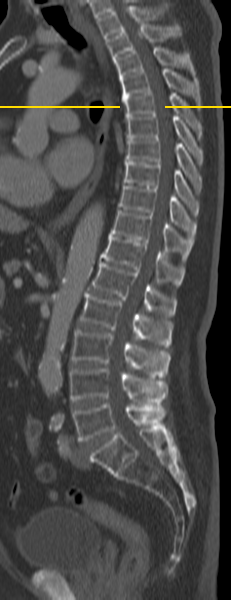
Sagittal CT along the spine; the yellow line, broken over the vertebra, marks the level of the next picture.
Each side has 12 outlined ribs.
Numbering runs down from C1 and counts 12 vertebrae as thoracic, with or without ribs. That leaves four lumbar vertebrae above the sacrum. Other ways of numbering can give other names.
The line crosses the T5 vertebral body.
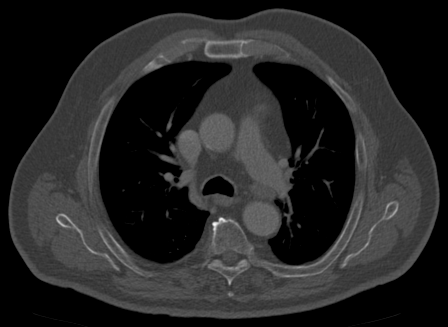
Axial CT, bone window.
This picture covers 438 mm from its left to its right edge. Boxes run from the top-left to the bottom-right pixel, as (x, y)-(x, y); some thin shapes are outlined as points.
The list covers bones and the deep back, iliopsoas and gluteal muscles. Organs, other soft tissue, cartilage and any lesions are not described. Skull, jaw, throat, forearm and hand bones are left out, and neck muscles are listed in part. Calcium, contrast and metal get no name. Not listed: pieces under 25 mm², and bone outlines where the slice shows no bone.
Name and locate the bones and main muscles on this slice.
[{"structure": "T5", "location": "(211, 217)-(248, 253) and (208, 262)-(248, 284)"}, {"structure": "left rib 4", "location": "(329, 78)-(354, 108)"}, {"structure": "left rib 5", "location": "(356, 135)-(366, 170)"}, {"structure": "left rib 6", "location": "outline (358, 198) (361, 200) (360, 213) (348, 242) (320, 273) (280, 276) (251, 259) (253, 251) (257, 259) (273, 264) (314, 265) (336, 244)"}, {"structure": "right rib 3", "location": "(142, 55)-(165, 71)"}, {"structure": "right rib 4", "location": "outline (110, 100) (111, 111) (101, 137) (97, 165) (92, 171) (92, 182) (88, 183) (88, 154) (93, 132) (102, 109)"}, {"structure": "right rib 5", "location": "outline (99, 229) (103, 229) (114, 238) (133, 265) (149, 272) (151, 276) (138, 273) (125, 265) (105, 244)"}, {"structure": "sternum", "location": "(205, 39)-(245, 57)"}, {"structure": "left scapula", "location": "outline (391, 201) (396, 201) (398, 204) (396, 212) (391, 217) (380, 221) (372, 230) (368, 244) (342, 265) (349, 254) (356, 252) (365, 244) (370, 229) (382, 217) (387, 204)"}, {"structure": "right scapula", "location": "outline (59, 213) (66, 215) (81, 231) (84, 241) (91, 249) (107, 254) (116, 268) (105, 257) (91, 252) (75, 229) (61, 226) (56, 220)"}, {"structure": "left paraspinal muscles", "location": "(236, 272)-(272, 293)"}, {"structure": "right paraspinal muscles", "location": "(184, 272)-(223, 294)"}]